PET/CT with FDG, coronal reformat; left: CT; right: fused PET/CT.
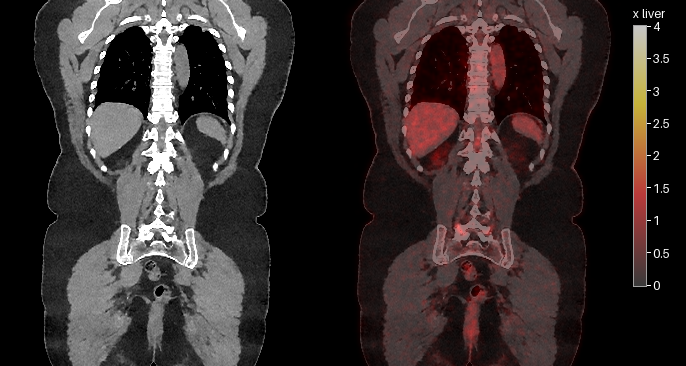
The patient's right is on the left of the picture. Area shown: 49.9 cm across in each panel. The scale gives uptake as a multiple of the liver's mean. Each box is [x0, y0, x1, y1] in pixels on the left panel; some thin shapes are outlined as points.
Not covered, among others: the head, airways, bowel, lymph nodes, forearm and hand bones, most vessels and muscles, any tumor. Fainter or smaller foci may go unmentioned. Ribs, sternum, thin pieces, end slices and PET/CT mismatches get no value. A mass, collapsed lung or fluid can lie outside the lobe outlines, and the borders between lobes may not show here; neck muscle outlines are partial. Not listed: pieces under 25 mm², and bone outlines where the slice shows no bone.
The plane lies in the back part of the trunk.
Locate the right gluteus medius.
At [108, 229, 119, 254].
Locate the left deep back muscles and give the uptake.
At [164, 157, 199, 229] and [166, 0, 184, 23]; mean uptake 0.3 times the liver's.
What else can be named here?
Right gluteus maximus: [69, 242, 121, 365]; mean uptake 0.2 times the liver's
Liver: [91, 102, 140, 156]; here 1.0 times the whole liver's mean
Left lower lobe: [179, 25, 228, 121]; mean uptake 0.2 times the liver's
Left gluteus maximus: [188, 247, 241, 365]; mean uptake 0.2 times the liver's
Spleen: [196, 115, 225, 143]; mean uptake 0.8 times the liver's
Left ribs: [188, 15, 205, 21] and [178, 24, 187, 30] and [210, 30, 218, 36] and [172, 36, 177, 41] and [218, 45, 224, 51] and [225, 61, 229, 68] and [228, 76, 232, 83] and [229, 90, 232, 96] and [229, 104, 232, 111] and [173, 112, 177, 121] and [230, 124, 234, 134] and [175, 131, 182, 141] and [224, 150, 227, 159] and [213, 164, 217, 170]
Right lower lobe: [94, 39, 151, 116]; mean uptake 0.3 times the liver's
Aorta: [174, 44, 189, 88]; mean uptake 0.9 times the liver's
Left scapula: outline 220,0 223,0 225,4 228,5 235,23 243,27 243,38 240,38 229,10 227,9 224,2
Sacrum: [129, 231, 187, 264]; mean uptake 0.4 times the liver's
Right ilium: [116, 225, 129, 264]; mean uptake 0.4 times the liver's
Right upper lobe: [114, 26, 148, 43]
Vertebrae (parts of 17 levels): [162, 0, 164, 5] and [161, 11, 165, 16] and [145, 15, 149, 21] and [176, 15, 181, 20] and [155, 19, 170, 25] and [150, 26, 160, 33] and [166, 26, 177, 33] and [155, 35, 171, 49] and [154, 51, 170, 61] and [153, 62, 170, 73] and [152, 75, 170, 84] and [152, 86, 171, 96] and [152, 99, 172, 111] and [152, 112, 171, 123] and [150, 127, 156, 139] and [165, 127, 173, 144] and [141, 142, 175, 171] and [147, 161, 152, 173] and [168, 162, 172, 171] and [155, 171, 164, 185] and [155, 190, 162, 203] and [154, 206, 163, 216] and [141, 219, 172, 233]; mean uptake 0.6 times the liver's
Left upper lobe: [184, 25, 193, 33]
Left ilium: [185, 229, 196, 268]; mean uptake 0.4 times the liver's
Right scapula: outline 105,0 120,0 115,3 107,4 100,10 93,21 92,29 85,38 80,41 80,31 87,30 91,26 96,12 105,4
Right ribs: [120, 16, 140, 25] and [143, 25, 149, 31] and [105, 35, 114, 44] and [151, 36, 154, 41] and [99, 52, 105, 59] and [94, 66, 99, 74] and [91, 81, 95, 89] and [89, 95, 93, 101] and [87, 109, 91, 115] and [147, 114, 150, 120] and [85, 126, 89, 135] and [143, 130, 149, 140] and [90, 150, 93, 156] and [101, 165, 106, 171]
Right deep back muscles: [118, 170, 154, 228] and [141, 0, 160, 23]; mean uptake 0.3 times the liver's
Left gluteus medius: [196, 232, 207, 258]